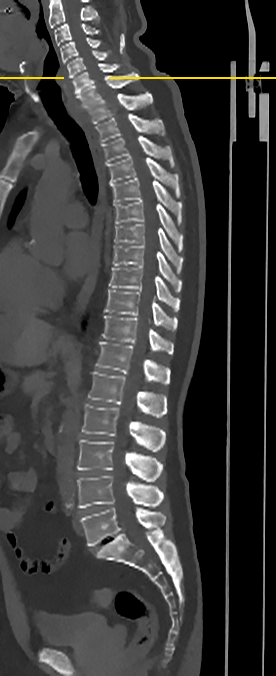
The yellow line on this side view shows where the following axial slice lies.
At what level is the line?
The line runs through the body of C6.
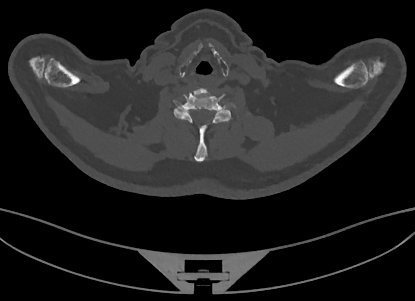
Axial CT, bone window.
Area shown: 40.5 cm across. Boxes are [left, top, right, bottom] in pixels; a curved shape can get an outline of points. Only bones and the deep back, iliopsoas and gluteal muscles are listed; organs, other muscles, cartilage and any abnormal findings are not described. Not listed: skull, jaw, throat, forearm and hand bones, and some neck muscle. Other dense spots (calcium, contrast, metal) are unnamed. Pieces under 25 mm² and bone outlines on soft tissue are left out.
The C6 vertebra is at [182, 95, 225, 111] and [174, 113, 190, 120] and [173, 101, 179, 106]. Part of C7 at [194, 125, 210, 161] and [214, 110, 236, 120] and [174, 107, 188, 115]. The left clavicle is at [329, 62, 368, 86]. Right clavicle: [45, 58, 86, 86]. The left scapula is at [368, 56, 390, 94]. Right scapula at [25, 52, 46, 89]. The left deep back muscles (part) are at [210, 127, 240, 156]. Right deep back muscles (part): [164, 125, 192, 153].